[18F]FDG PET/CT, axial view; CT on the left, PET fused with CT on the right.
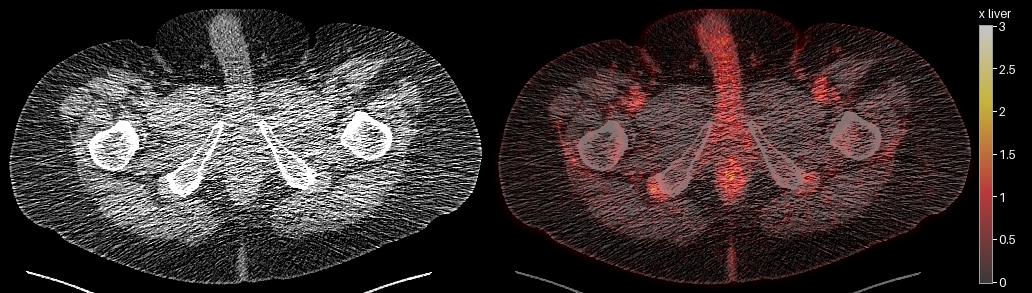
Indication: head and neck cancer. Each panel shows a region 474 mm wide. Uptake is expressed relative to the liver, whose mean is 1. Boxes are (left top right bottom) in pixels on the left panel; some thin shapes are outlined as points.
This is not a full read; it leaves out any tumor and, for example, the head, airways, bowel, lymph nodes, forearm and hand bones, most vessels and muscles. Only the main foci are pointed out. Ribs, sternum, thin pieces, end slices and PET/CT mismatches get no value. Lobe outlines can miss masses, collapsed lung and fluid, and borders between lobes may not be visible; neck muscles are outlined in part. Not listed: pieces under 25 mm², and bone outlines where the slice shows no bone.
Pelvic level.
[{"structure": "left gluteus maximus", "location": "(273 169 397 236)", "uptake": "about 0.2 x liver"}, {"structure": "right gluteus maximus", "location": "(85 175 215 240)", "uptake": "about 0.2 x liver"}, {"structure": "left ischiopubic ramus and ischium", "location": "outline 259,118 270,125 286,149 315,169 317,175 312,186 301,189 286,181 265,145 256,121", "uptake": "about 0.3 x liver"}, {"structure": "right ischiopubic ramus and ischium", "location": "outline 220,120 225,123 223,133 203,166 198,186 188,195 180,196 166,183 166,175 193,155", "uptake": "about 0.3 x liver"}, {"structure": "left femur", "location": "(340 111 392 159)", "uptake": "about 0.3 x liver"}, {"structure": "right femur", "location": "(88 120 138 170)", "uptake": "about 0.3 x liver"}]